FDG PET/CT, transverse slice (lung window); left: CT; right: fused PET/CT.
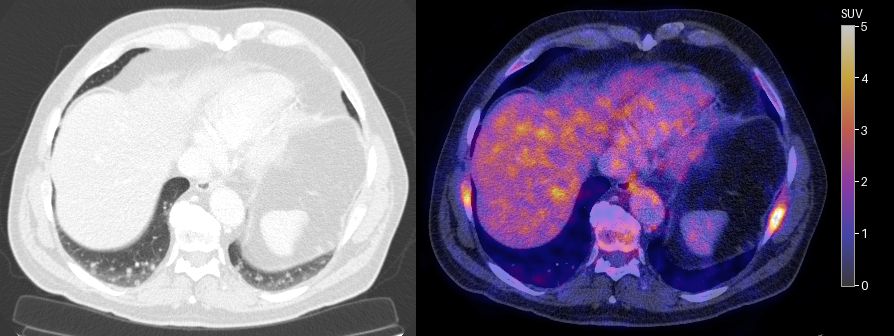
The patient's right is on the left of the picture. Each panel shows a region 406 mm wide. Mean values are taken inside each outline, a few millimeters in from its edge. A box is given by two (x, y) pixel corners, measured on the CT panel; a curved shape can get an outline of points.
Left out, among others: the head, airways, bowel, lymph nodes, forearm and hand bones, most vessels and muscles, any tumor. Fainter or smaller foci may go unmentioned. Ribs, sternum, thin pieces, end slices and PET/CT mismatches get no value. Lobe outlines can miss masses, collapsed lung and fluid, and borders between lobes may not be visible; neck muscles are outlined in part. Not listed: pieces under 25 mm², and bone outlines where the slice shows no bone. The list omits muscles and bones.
Level of the lung bases and upper abdomen.
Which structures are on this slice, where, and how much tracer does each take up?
Liver (51, 68)-(233, 247): SUVmean 2.4. The left lower lobe is at outline (232, 242) (241, 245) (243, 259) (266, 272) (284, 271) (331, 251) (331, 256) (324, 266) (307, 278) (304, 275) (300, 281) (283, 288) (266, 289) (247, 282) (232, 265) (228, 251). Right lower lobe outline (172, 177) (185, 177) (188, 187) (174, 200) (168, 212) (170, 241) (164, 258) (141, 284) (120, 287) (101, 281) (74, 261) (61, 245) (55, 225) (77, 245) (92, 251) (116, 251) (136, 242) (154, 216) (163, 186) and (51, 191)-(54, 205): SUVmean 0.9. Right middle lobe: outline (135, 48) (147, 50) (131, 57) (107, 81) (74, 96) (86, 78). Left upper lobe at (342, 92)-(358, 121). The spleen is at (260, 211)-(308, 256), SUVmean 1.6. Stomach at (285, 155)-(291, 165). Myocardium at (243, 117)-(291, 167). The right atrium is at (192, 128)-(217, 159). The right ventricle is at (206, 85)-(290, 144), SUVmean 2.0. The aorta is at (209, 188)-(244, 225), SUVmean 1.8. Inferior vena cava, (178, 148)-(210, 176), SUVmean 1.6.
Focal uptake at the edge of a left rib, at (351, 208)-(362, 227): peak above SUV 5, the top of the scale. A focus of increased uptake lies at the edge of a right rib, at (45, 191)-(48, 201); peak SUV 4.6 in this picture.